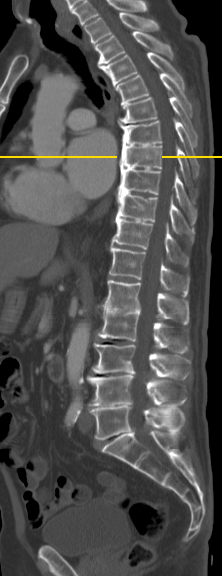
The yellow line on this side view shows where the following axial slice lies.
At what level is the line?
The line runs through the body of T8.
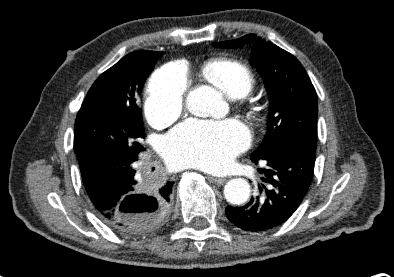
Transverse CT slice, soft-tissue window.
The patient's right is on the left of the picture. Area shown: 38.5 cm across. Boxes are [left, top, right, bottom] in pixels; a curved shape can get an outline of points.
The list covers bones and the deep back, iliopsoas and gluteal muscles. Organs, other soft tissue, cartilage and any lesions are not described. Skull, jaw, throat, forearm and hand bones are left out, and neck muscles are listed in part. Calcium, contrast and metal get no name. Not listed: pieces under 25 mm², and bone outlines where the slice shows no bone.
Labeled structures:
- Part of T7: [194, 241, 204, 249]
- T8 vertebra: [170, 174, 230, 241]
- Left 4th rib: [270, 34, 293, 53]
- Left 5th rib: [308, 73, 323, 100]
- Left 6th rib: [318, 119, 326, 143]
- Left 7th rib: [314, 156, 323, 184]
- Left 8th rib: [273, 204, 306, 235]
- Right 4th rib: [97, 48, 124, 72]
- Right 5th rib: [70, 93, 83, 112]
- Right 6th rib: [65, 130, 72, 152]
- Right 7th rib: [71, 167, 79, 193]
- Right 8th rib: [88, 214, 121, 243]
- Sternum: [180, 26, 212, 43]
- Left scapula: [309, 174, 349, 216]
- Right scapula: outline 50,193 55,193 58,196 66,214 78,227 84,231 95,233 97,237 87,235 73,225 60,209 49,202 48,195
- Left deep back muscles: [207, 241, 249, 253]
- Right deep back muscles: [151, 241, 195, 255]